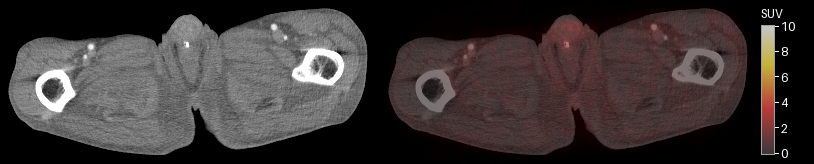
[18F]FDG PET/CT, axial slice; CT on the left, PET fused with CT on the right.
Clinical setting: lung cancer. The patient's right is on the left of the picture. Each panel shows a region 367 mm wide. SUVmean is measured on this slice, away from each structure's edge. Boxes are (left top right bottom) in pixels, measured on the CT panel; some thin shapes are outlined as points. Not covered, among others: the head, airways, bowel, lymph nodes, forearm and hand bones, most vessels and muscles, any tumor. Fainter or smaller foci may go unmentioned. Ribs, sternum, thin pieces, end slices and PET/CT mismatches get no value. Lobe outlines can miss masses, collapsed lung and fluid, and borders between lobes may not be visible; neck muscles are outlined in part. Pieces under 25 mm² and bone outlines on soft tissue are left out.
Level of the upper thighs, below the pelvic bones.
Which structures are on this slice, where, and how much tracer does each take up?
[{"structure": "left gluteus maximus", "location": "(244 96 337 134)", "uptake": "SUVmean 0.5"}, {"structure": "right gluteus maximus", "location": "(65 115 155 143)", "uptake": "SUVmean 0.5"}, {"structure": "left femur", "location": "(292 47 343 85)", "uptake": "SUVmean 0.3"}, {"structure": "right femur", "location": "(35 69 75 112)", "uptake": "SUVmean 0.2"}]